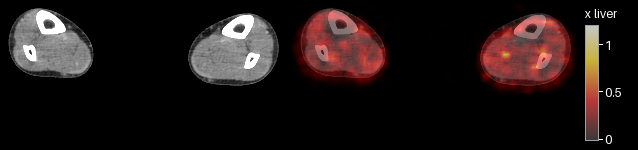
18F-FDG PET/CT, axial view; CT on the left, PET fused with CT on the right.
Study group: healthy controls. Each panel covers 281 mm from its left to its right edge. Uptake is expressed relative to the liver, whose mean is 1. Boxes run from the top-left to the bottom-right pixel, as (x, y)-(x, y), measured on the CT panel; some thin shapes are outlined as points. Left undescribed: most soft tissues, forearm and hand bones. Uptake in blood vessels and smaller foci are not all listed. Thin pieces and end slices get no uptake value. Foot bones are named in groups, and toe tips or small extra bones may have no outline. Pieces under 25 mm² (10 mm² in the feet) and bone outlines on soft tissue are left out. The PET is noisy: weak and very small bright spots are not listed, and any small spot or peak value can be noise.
Lower legs.
Left fibula at (244, 52)-(259, 68). The right fibula is at (23, 45)-(36, 61). Left tibia, (222, 15)-(253, 39), mean uptake 0.2 times the liver's. Right tibia (36, 10)-(64, 34): mean uptake 0.2 times the liver's.